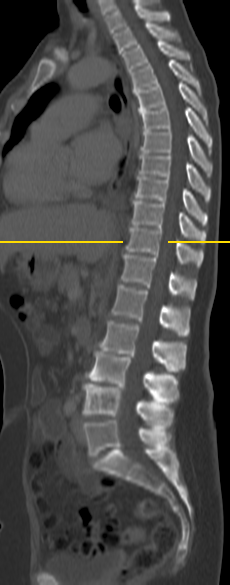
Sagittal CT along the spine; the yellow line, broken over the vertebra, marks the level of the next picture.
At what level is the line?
The line crosses the T11 vertebral body.
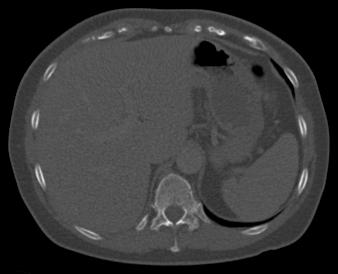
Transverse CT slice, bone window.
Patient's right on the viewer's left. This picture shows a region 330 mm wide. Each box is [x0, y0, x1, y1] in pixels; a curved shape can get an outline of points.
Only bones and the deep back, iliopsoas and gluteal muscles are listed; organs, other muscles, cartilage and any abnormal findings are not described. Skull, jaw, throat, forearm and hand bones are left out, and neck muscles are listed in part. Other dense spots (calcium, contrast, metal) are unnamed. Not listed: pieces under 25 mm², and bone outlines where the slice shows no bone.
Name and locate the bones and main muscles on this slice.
The part of T10 is at [171, 241, 178, 252]. The T11 vertebra is at [150, 174, 198, 229]. The left 6th rib is at [245, 36, 266, 50]. Left 7th rib: [285, 68, 298, 87]. Left 8th rib at [299, 116, 306, 136]. Left 9th rib at [297, 170, 307, 195]. The left 10th rib is at [240, 225, 267, 233]. Left 11th rib: [195, 204, 208, 222]. Right 7th rib at [43, 64, 55, 81]. Right 8th rib at [31, 111, 38, 129]. The right 9th rib is at [36, 165, 45, 190]. The right 10th rib is at [76, 227, 102, 240]. Right 11th rib at [136, 216, 147, 229]. The left deep back muscles are at [180, 227, 238, 249]. The right deep back muscles are at [119, 230, 170, 249].